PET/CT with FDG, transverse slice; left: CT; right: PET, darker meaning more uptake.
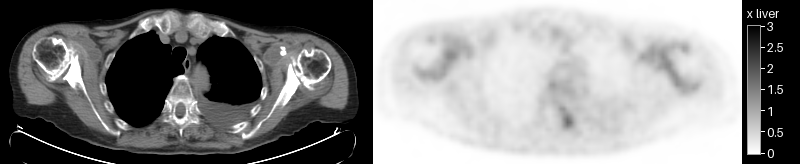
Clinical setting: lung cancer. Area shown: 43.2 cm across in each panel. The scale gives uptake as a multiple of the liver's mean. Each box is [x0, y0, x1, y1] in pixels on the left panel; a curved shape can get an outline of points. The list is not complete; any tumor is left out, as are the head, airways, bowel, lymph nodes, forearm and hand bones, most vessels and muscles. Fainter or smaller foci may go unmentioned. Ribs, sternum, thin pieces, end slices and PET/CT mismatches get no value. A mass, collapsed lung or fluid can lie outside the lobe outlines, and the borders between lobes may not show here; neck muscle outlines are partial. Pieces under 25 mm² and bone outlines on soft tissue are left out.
The slice passes through the chest.
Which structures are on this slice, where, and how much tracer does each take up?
Left upper lobe [198, 37, 261, 105]: mean uptake 0.3 times the liver's. The right upper lobe is at [107, 32, 182, 125], mean uptake 0.2 times the liver's. The aorta is at [194, 70, 207, 87]. Left deep back muscles: [184, 124, 206, 139]. The right deep back muscles are at [154, 123, 177, 139], mean uptake 0.4 times the liver's. Left clavicle at [196, 20, 208, 35]. Right clavicle at [152, 14, 171, 32]. The left humerus is at [292, 49, 330, 88], mean uptake 0.4 times the liver's. Right humerus, [32, 37, 73, 79], mean uptake 0.4 times the liver's. The left scapula is at outline 290,63 292,64 294,72 301,84 295,89 284,104 279,103 275,106 272,112 259,125 258,129 254,133 249,137 244,137 242,135 243,131 248,132 252,130 272,110 285,84 287,70. Right scapula, outline 74,52 78,57 81,79 91,104 102,120 112,129 118,129 118,133 113,133 105,127 91,106 81,86 78,83 72,85 62,77 72,60, mean uptake 0.8 times the liver's. The sternum is at [191, 15, 201, 26]. Vertebrae (parts of two levels), [169, 77, 193, 103] and outline 172,102 176,102 174,115 178,119 185,115 186,104 188,104 199,123 185,124 180,132 176,122 164,121, mean uptake 0.9 times the liver's. The right ribs are at [101, 84, 106, 94] and [163, 102, 170, 112] and [106, 103, 113, 112] and [118, 120, 128, 129]. Left ribs at [222, 31, 234, 37] and [254, 58, 262, 71] and [260, 88, 266, 99] and [190, 102, 201, 114] and [251, 106, 259, 115] and [226, 123, 245, 132].